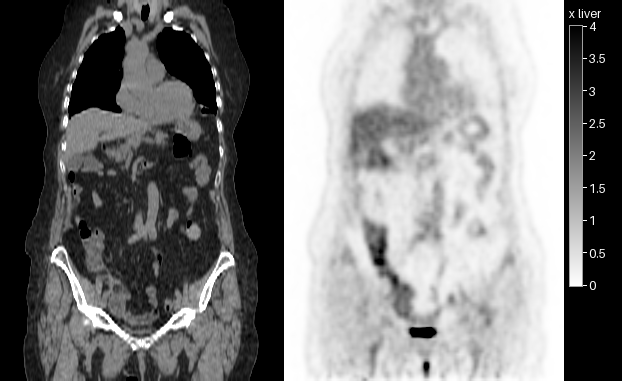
[18F]FDG PET/CT, coronal view; left: CT; right: PET, darker meaning more uptake.
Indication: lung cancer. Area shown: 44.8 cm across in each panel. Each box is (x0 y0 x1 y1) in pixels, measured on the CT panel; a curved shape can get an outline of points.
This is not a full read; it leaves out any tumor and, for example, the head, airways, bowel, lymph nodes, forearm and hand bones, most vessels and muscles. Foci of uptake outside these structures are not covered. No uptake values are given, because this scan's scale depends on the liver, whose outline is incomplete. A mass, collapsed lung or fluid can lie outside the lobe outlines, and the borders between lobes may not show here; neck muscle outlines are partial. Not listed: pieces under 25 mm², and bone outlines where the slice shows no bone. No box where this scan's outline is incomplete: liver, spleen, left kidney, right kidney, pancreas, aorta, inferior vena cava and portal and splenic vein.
The plane lies in the middle of the trunk.
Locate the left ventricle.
At (152 84 189 115).
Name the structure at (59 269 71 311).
Right gluteus minimus.
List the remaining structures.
Left ribs: (173 25 182 30) and (192 34 195 40) and (205 53 208 58) and (212 69 215 74) and (215 84 219 90) and (216 97 220 108) and (217 122 221 130) and (220 147 223 155) and (215 172 220 183)
Left gluteus minimus: (212 278 223 318)
Right femur: (84 315 90 324)
Left gluteus medius: (224 269 236 311)
Left ilium: outline 221,253 230,253 233,264 229,264 228,268 223,268 216,275 209,299 205,308 202,308 201,311 199,308 200,297 215,271
Left iliopsoas: outline 213,262 214,271 204,284 195,305 192,308 189,305 183,305 182,297 185,284 189,287 190,284 205,275 and (193 325 211 346)
Left common iliac artery: (149 225 156 239)
Right atrium: (116 81 142 115)
Stomach: (174 119 199 140)
Right external iliac or femoral vein: (102 297 106 308)
Right ilium, acetabulum and pubic bone: outline 57,247 63,247 65,250 69,268 78,281 86,305 91,306 92,309 102,309 120,331 124,331 130,337 136,337 137,340 140,340 140,346 137,349 133,349 127,343 127,340 115,333 114,330 107,330 106,327 95,327 89,315 85,311 80,311 73,296 67,272 64,268 61,268 60,264 51,261 52,253
Right common iliac artery: outline 142,228 147,228 145,233 142,233 141,236 138,237 138,239 135,239 134,243 128,243 129,237 131,237 132,234 138,234 139,231 142,230
Right ribs: (107 28 114 33) and (91 37 96 43) and (79 56 82 61) and (73 72 76 77) and (67 84 71 93) and (65 97 68 108) and (63 116 66 127) and (62 141 65 149) and (60 162 64 171)
Right iliopsoas: (73 269 101 308) and (70 328 88 346)
Left upper lobe: (157 28 216 111)
Left hip bone: outline 180,309 193,309 189,324 186,324 185,327 170,327 169,330 161,333 145,349 142,346 144,337 151,337 156,331 160,331
Right clavicle: (114 12 121 21)
Gallbladder: (74 153 82 158) and (65 159 68 168)
Left clavicle: (165 12 172 21)
Left external iliac or femoral vein: (174 300 180 311)
Right lower lobe: (80 103 99 108)
Right external iliac artery: (103 290 107 296)
Right ventricle: (139 103 166 121)
Main pulmonary artery: (147 59 164 83)
Right upper lobe: (76 28 124 80)
Myocardium: outline 161,81 184,81 185,84 188,84 193,94 194,103 194,108 189,118 180,118 179,121 174,121 171,118 169,121 168,118 163,118 159,111 156,111 152,105 153,100 158,100 165,111 171,112 172,116 184,116 185,112 190,108 188,94 179,83 169,83 162,93 157,93 156,87
Urinary bladder: (123 328 154 336)
Left thyroid lobe: (149 0 157 21)
Left external iliac artery: (175 290 181 299)
Left iliac vein: (142 234 146 239)
Right gluteus medius: (45 275 59 311)
Right thyroid lobe: (134 0 140 15)
Right middle lobe: (69 81 118 111)